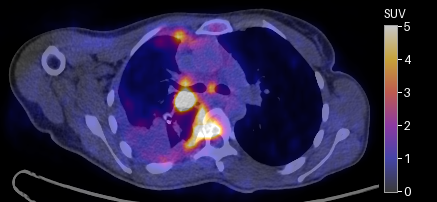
18F-FDG PET/CT, axial slice; PET fused with CT.
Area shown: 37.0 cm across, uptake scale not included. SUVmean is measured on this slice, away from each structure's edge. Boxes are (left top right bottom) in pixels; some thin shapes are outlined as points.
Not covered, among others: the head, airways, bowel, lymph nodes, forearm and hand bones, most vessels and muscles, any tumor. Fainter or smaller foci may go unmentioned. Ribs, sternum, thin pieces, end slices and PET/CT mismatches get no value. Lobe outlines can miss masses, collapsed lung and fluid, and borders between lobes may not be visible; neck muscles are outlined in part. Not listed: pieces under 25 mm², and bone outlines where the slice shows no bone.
The slice passes through the chest.
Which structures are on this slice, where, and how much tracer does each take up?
| Structure | Location | Uptake |
|---|---|---|
| left lower lobe | (235 106 317 164) | SUVmean about 0.4 |
| right lower lobe | (165 106 197 147) | - |
| left upper lobe | (219 28 321 128) | SUVmean about 0.4 |
| right upper lobe | (119 37 178 128) and (167 107 183 119) | SUVmean about 0.9 |
| aorta | (195 42 221 70) and (225 97 246 119) | SUVmean about 1.2 |
| pulmonary artery | (224 62 257 102) | SUVmean about 1.0 |
| left deep back muscles | (224 157 249 176) | SUVmean about 0.5 |
| right deep back muscles | (179 157 215 175) | SUVmean about 0.8 |
| right humerus | (42 46 64 75) | SUVmean about 0.5 |
| left scapula | (299 129 348 180) | - |
| right scapula | outline 87,116 92,116 97,120 108,145 130,172 125,171 119,165 104,142 91,131 86,121 | - |
| sternum | (197 19 231 34) | - |
| vertebrae (parts of two levels) | (208 110 221 115) and (191 116 236 161) and (216 162 222 170) | - |
| right ribs | (130 29 158 56) and (108 91 113 105) and (110 117 117 133) and (121 142 130 156) and (147 163 170 173) | - |
| left ribs | (262 22 284 38) and (316 72 323 88) and (322 105 327 121) and (313 131 321 147) and (279 157 303 173) | - |
Increased uptake in the chest, right of the midline, next to the right lower lobe and the spine covers (173 76 220 151) (peak over SUV 5, where the scale ends). There is a focus of increased uptake in the chest, right of the midline, next to the right upper lobe (peak SUV 4.4 in this picture), at (172 30 193 43). Focal uptake in the chest, near the midline, at (207 85 216 93): peak SUV 3.9 in this picture.